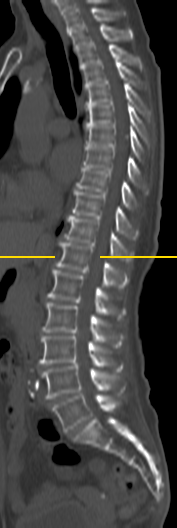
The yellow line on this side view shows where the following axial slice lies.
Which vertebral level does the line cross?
The line runs through the body of T12.
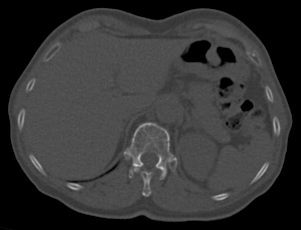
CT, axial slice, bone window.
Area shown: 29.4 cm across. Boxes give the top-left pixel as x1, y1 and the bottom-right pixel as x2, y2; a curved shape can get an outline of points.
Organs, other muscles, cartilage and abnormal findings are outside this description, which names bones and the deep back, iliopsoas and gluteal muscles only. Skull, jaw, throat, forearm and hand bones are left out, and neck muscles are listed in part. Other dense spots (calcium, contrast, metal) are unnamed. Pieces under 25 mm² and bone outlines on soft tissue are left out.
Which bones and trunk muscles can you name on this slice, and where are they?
The part of T11 is at x1=141 y1=171 x2=151 y2=195. T12 at x1=127 y1=122 x2=171 y2=178. The left rib 7 is at x1=247 y1=51 x2=260 y2=64. Left rib 8: x1=266 y1=85 x2=273 y2=100. The left rib 9 is at x1=274 y1=116 x2=279 y2=133. Left rib 10 at x1=250 y1=162 x2=268 y2=183. The left rib 11 is at x1=213 y1=193 x2=228 y2=200. Right rib 7 at x1=44 y1=44 x2=60 y2=60. Right rib 8 at x1=26 y1=78 x2=34 y2=90. Right rib 9: x1=18 y1=108 x2=25 y2=129. Right rib 10: x1=29 y1=153 x2=45 y2=173. The right rib 11 is at x1=67 y1=182 x2=80 y2=189. Left paraspinal muscles at x1=153 y1=179 x2=205 y2=209. Right paraspinal muscles at x1=86 y1=174 x2=140 y2=204.